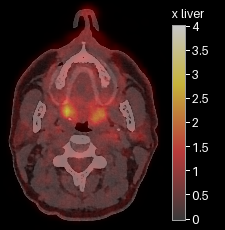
[18F]FDG PET/CT, transverse slice; PET fused with CT.
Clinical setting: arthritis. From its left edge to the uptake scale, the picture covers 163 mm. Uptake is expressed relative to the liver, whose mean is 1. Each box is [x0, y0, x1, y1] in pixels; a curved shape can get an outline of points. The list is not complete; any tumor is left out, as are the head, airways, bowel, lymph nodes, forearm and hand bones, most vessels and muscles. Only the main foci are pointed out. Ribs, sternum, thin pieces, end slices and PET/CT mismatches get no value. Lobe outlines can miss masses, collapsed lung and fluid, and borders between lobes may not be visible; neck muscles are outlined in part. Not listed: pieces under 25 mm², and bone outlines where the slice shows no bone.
Level of the upper cervical spine.
Anatomy and uptake:
Cervical vertebrae (parts of two levels): [71, 136, 89, 142] and [53, 142, 105, 190]; about 0.5 x liver
A focus of increased uptake lies at the level of the upper neck, near the midline, in front of the spine, at [61, 98, 77, 120]; up to 3.0 x liver. Focal uptake at the level of the upper neck, left of the midline, in front of the spine, at [89, 104, 106, 123]: up to 2.2 x liver.